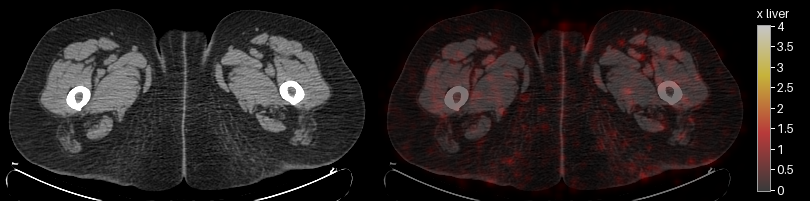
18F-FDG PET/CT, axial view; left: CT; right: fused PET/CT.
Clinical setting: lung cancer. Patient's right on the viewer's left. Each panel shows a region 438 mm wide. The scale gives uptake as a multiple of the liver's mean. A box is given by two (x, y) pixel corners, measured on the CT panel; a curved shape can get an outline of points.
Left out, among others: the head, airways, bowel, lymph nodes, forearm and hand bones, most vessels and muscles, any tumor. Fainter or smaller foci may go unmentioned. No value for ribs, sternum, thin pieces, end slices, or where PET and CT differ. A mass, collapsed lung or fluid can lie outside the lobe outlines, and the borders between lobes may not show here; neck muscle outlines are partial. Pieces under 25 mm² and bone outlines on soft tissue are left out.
Level of the upper thighs, below the pelvic bones.
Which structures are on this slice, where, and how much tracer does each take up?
Structures:
- Left femur: (280, 81)-(304, 104); mean uptake 0.2 times the liver's
- Right femur: (66, 86)-(89, 110); mean uptake 0.2 times the liver's